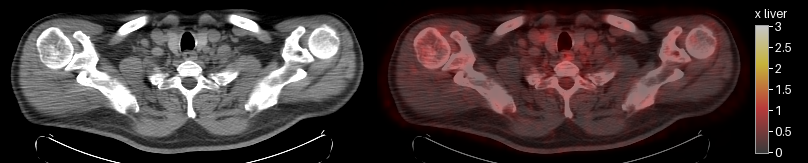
PET/CT with FDG, transverse slice; CT on the left, PET fused with CT on the right.
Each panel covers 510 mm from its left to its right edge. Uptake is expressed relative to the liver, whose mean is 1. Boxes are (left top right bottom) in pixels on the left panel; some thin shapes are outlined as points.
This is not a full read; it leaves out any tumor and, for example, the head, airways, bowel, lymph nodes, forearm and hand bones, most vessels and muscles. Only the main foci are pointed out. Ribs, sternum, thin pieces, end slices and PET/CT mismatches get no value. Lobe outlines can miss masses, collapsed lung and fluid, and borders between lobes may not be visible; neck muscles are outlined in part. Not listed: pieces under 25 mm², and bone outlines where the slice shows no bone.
Lower neck and top of the chest.
[{"structure": "left thyroid lobe", "location": "(196 33 206 50)"}, {"structure": "right thyroid lobe", "location": "(168 33 180 54)", "uptake": "mean uptake 0.5 times the liver's"}, {"structure": "left deep back muscles", "location": "(194 90 218 115)", "uptake": "mean uptake 0.3 times the liver's"}, {"structure": "right deep back muscles", "location": "(159 90 183 114)", "uptake": "mean uptake 0.3 times the liver's"}, {"structure": "left clavicle", "location": "(231 16 258 31)"}, {"structure": "right clavicle", "location": "(119 18 144 35)"}, {"structure": "left humerus", "location": "(308 26 338 58)", "uptake": "mean uptake 0.4 times the liver's"}, {"structure": "right humerus", "location": "(37 28 73 68)", "uptake": "mean uptake 0.6 times the liver's"}, {"structure": "left scapula", "location": "outline 300,27 304,30 298,39 298,45 307,49 313,59 308,62 296,62 294,65 303,70 306,75 286,84 274,103 263,108 259,108 256,104 247,108 246,104 258,80 261,80 265,73 268,75 286,64 283,56 285,44 292,33", "uptake": "mean uptake 0.5 times the liver's"}, {"structure": "right scapula", "location": "outline 79,31 88,38 96,53 95,70 106,72 112,77 114,75 119,82 123,83 134,97 137,109 130,104 125,107 124,111 117,109 99,90 78,82 76,69 65,69 73,55 83,50 82,44 74,36", "uptake": "mean uptake 0.5 times the liver's"}, {"structure": "vertebrae (parts of two levels)", "location": "(177 61 201 75) and outline 195,75 202,76 218,87 216,89 202,87 192,97 191,108 194,117 191,117 188,115 187,98 177,87 161,89 158,85 162,80 178,77 180,84 189,91 198,83"}, {"structure": "right rib", "location": "(150 74 165 84)"}, {"structure": "left rib", "location": "(212 73 235 84)"}]